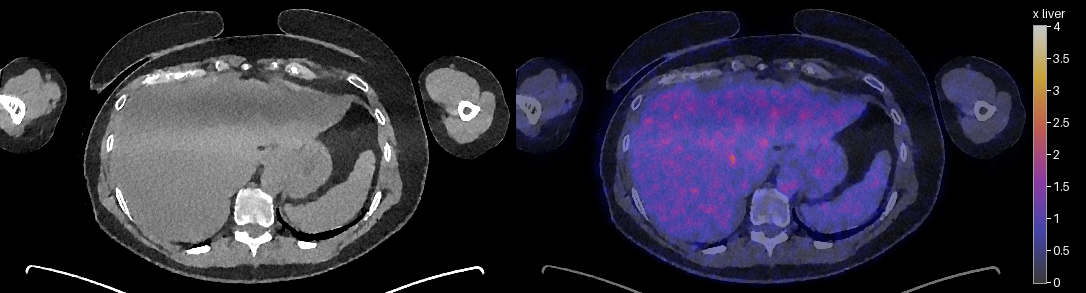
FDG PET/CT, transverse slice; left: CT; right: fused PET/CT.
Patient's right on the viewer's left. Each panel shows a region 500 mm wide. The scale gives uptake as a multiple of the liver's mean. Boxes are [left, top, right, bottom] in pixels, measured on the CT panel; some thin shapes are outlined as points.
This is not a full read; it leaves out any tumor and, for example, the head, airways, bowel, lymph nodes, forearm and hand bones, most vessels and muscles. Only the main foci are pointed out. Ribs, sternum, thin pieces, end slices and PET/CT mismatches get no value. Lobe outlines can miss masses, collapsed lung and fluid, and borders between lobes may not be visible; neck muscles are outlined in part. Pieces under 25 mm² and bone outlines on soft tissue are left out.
Lower chest and upper abdomen.
On this slice:
Liver: [112, 76, 343, 242]; mean uptake on this slice 1.0 times the whole liver's mean
Lower lobe of the left lung: outline 287,226 293,231 305,235 326,234 347,227 331,238 304,241 295,236
Spleen: [284, 149, 377, 233]; about 0.8 x liver
Stomach with its contents: [269, 139, 334, 198]; about 0.9 x liver
Aorta: [261, 168, 283, 193]; about 1.0 x liver
IVC: [230, 173, 237, 179]
Left paraspinal muscles: [258, 241, 323, 263]; about 0.3 x liver
Right paraspinal muscles: [200, 243, 250, 263]; about 0.3 x liver
Left humerus: [459, 100, 479, 121]; about 0.2 x liver
Right humerus: [0, 93, 25, 124]; about 0.2 x liver
Vertebra: [234, 187, 273, 227] and outline 266,232 270,234 270,239 261,242 254,254 248,243 235,239 237,234 257,238; about 0.5 x liver
Right ribs: [143, 75, 156, 83] and [115, 95, 125, 108] and [107, 135, 113, 151] and [115, 189, 131, 219] and [188, 246, 210, 253]
Left ribs: [348, 75, 367, 90] and [375, 109, 384, 123] and [385, 143, 390, 160] and [365, 192, 380, 219] and [297, 241, 317, 248]